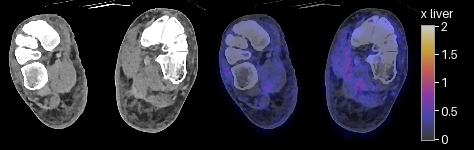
PET/CT with FDG, axial slice; CT on the left, PET fused with CT on the right.
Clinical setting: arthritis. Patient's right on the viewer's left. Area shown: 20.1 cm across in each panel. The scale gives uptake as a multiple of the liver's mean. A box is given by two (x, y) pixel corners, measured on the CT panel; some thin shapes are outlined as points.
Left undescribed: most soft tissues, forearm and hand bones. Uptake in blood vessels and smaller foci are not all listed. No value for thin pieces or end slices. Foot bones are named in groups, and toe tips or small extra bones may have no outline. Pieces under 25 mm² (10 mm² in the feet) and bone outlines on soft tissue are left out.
The slice passes through the ankles or feet.
Outlined structures:
Left tarsal bones: (142, 16)-(187, 83); mean uptake 0.2 times the liver's
Right tarsal bones: (14, 21)-(59, 90); mean uptake 0.1 times the liver's